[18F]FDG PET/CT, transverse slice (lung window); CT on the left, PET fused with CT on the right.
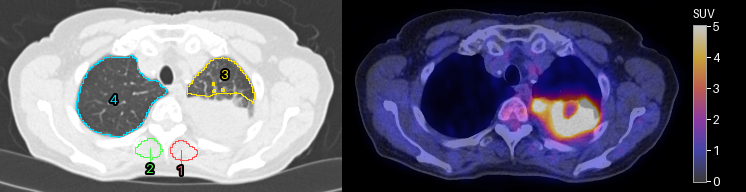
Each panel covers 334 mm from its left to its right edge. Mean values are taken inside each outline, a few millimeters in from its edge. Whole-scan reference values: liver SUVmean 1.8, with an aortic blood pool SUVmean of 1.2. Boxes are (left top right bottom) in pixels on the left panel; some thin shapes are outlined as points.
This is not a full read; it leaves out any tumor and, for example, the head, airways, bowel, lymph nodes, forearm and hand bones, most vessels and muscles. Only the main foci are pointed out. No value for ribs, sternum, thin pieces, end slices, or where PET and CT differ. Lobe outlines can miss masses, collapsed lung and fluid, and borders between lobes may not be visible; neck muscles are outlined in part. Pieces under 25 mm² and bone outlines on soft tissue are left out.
Chest.
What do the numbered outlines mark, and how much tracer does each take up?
1: left deep back muscles, SUVmean 0.9
2: right deep back muscles, SUVmean 0.8
3: left upper lobe, SUVmean 0.8, below the liver
4: right upper lobe, SUVmean 0.3, well below the liver
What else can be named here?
Left clavicle: (185 37 201 52)
Right clavicle: (140 40 156 54)
Left scapula: outline 291,107 299,110 287,120 283,132 275,142 262,152 260,158 263,164 243,167 229,173 233,164 272,144 281,131 286,110
Right scapula: outline 39,101 50,105 52,122 57,133 80,152 101,163 103,170 71,158 73,149 56,134 47,113 38,107
Sternum: (143 25 196 42)
Vertebrae (parts of two levels): (152 97 180 120) and outline 157,127 163,132 171,132 172,129 177,127 183,129 168,144 166,153 161,141 150,131 150,129 156,129 and (135 137 145 145); SUVmean 1.8
Right ribs: (112 32 132 54) and (75 63 88 83) and (67 107 82 131) and (98 125 148 146)
Left ribs: (207 33 228 56) and (252 75 263 97) and (246 121 260 140) and (198 139 225 150)
An area of increased uptake lies in the chest, left of the midline, next to the left upper lobe, covering (182 95 254 140); peak above SUV 5, the top of the scale.